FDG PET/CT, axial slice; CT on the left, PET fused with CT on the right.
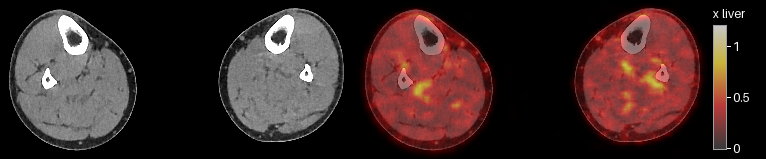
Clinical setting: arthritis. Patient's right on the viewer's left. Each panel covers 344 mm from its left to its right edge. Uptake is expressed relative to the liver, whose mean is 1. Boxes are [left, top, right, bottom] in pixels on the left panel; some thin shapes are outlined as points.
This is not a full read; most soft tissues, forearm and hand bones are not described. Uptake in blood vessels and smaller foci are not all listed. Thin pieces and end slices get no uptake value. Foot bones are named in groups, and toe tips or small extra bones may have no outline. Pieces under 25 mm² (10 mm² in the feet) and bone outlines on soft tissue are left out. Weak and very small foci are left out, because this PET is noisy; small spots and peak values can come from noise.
The slice passes through the lower legs.
The left fibula is at [301, 65, 312, 81]. The right fibula is at [41, 69, 56, 88]. The left tibia is at [265, 14, 294, 54], mean uptake 0.1 times the liver's. Right tibia, [58, 15, 88, 54], mean uptake 0.1 times the liver's.